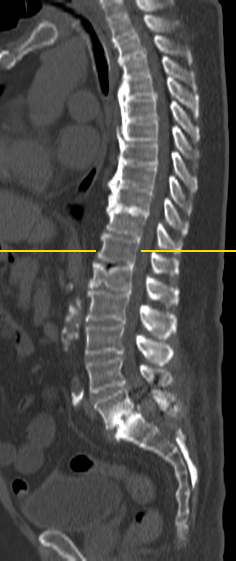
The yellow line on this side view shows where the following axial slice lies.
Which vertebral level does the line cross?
Level: T12.
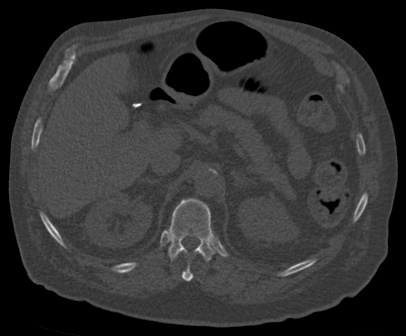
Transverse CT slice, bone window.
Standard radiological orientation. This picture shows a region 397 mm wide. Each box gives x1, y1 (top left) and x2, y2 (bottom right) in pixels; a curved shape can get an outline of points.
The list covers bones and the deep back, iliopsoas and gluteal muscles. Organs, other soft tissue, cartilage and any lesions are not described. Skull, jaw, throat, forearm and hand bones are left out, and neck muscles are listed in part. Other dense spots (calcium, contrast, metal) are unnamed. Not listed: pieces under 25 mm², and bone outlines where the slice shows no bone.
Structures:
Part of T11: x1=182 y1=269 x2=192 y2=280
T12 vertebra: x1=168 y1=198 x2=213 y2=260
Left 9th rib: x1=356 y1=132 x2=364 y2=154
Left 10th rib: x1=354 y1=192 x2=367 y2=220
Left 11th rib: x1=280 y1=260 x2=316 y2=274
Left 12th rib: x1=211 y1=237 x2=228 y2=256
Right 9th rib: x1=32 y1=116 x2=42 y2=148
Right 10th rib: x1=40 y1=210 x2=65 y2=246
Right 11th rib: x1=111 y1=263 x2=135 y2=272
Right 12th rib: x1=160 y1=231 x2=169 y2=245
Left deep back muscles: x1=196 y1=260 x2=267 y2=299
Right deep back muscles: x1=114 y1=255 x2=181 y2=292